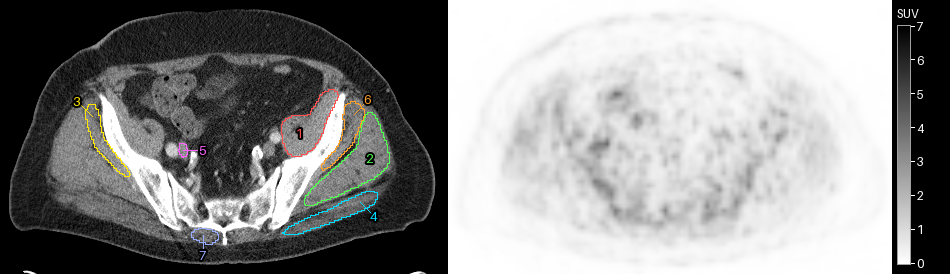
PET/CT with FDG, axial slice; CT on the left, PET in inverted gray scale on the right.
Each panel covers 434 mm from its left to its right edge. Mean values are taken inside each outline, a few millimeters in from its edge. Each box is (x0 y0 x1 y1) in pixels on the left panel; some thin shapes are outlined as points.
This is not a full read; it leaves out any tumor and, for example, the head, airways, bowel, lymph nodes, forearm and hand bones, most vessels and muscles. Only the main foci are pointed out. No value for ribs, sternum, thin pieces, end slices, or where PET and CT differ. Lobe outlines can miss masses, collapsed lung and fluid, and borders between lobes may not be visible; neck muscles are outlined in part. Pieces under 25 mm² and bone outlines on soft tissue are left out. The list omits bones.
Pelvic level.
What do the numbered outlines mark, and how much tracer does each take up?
1: left iliopsoas, SUVmean 1.1
2: left gluteus medius, SUVmean 1.0
3: right gluteus minimus, SUVmean 1.2
4: left gluteus maximus, SUVmean 0.6
5: right iliac vein
6: left gluteus minimus, SUVmean 0.9
7: right deep back muscles, SUVmean 0.9
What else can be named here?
Left iliac artery: (270 132 280 142)
Right iliac artery: (167 143 177 156)
Left iliac vein: (264 141 275 156)
Left deep back muscles: (231 229 257 244); SUVmean 1.0
Right gluteus maximus: outline 59,186 95,192 140,209 161,223 169,231 169,236 153,236 68,207 57,199 56,188; SUVmean 0.7
Right gluteus medius: (51 111 144 202); SUVmean 1.2
Right iliopsoas: (110 95 161 156); SUVmean 1.7